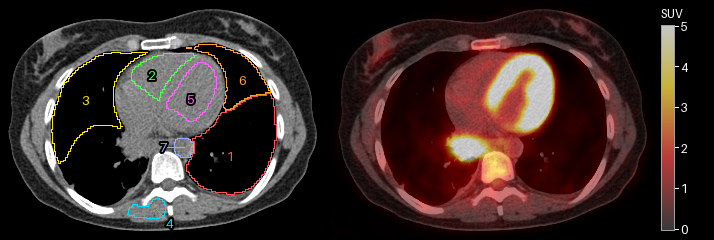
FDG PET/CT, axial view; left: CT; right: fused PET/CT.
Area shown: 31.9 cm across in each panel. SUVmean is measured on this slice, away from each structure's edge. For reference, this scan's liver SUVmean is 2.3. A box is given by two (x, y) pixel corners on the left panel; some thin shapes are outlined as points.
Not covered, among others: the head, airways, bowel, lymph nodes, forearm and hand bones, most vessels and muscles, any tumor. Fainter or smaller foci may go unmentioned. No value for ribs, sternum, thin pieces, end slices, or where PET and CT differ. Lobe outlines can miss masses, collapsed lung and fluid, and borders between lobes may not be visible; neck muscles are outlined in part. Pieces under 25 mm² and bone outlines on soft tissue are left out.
The slice passes through the chest.
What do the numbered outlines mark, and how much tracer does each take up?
1: left lower lobe, SUVmean 0.6, well below the liver
2: right ventricle, SUVmean 1.7, below the liver
3: right middle lobe, SUVmean 0.4, well below the liver
4: right deep back muscles, SUVmean 0.7
5: left ventricle, SUVmean 3.9, above the liver
6: left upper lobe, SUVmean 0.3, well below the liver
7: aorta, SUVmean 1.6, below the liver
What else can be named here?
Right lower lobe: (60, 126)-(138, 205); SUVmean 0.7, well below the liver
Myocardium: outline (197, 55) (210, 56) (219, 64) (224, 75) (224, 92) (210, 120) (199, 128) (192, 128) (189, 122) (196, 121) (208, 109) (217, 88) (215, 70) (208, 63) (194, 63) (168, 96) (165, 106) (161, 106) (160, 98) (178, 69); above SUV 5, the top of the scale
Left atrium: (160, 109)-(188, 131); SUVmean 1.9, below the liver
Right atrium: (114, 79)-(159, 132); SUVmean 1.2, below the liver
Left deep back muscles: (175, 198)-(214, 217); SUVmean 0.7
Sternum: (141, 38)-(170, 49)
Vertebrae (parts of two levels): (152, 152)-(182, 181) and (141, 189)-(196, 205) and (168, 206)-(171, 214); SUVmean 3.0
Right ribs: (55, 70)-(71, 88) and (44, 99)-(53, 123) and (46, 142)-(54, 171) and (69, 190)-(113, 212)
Left ribs: (242, 52)-(261, 66) and (268, 81)-(277, 98) and (277, 116)-(282, 138) and (242, 161)-(274, 202)